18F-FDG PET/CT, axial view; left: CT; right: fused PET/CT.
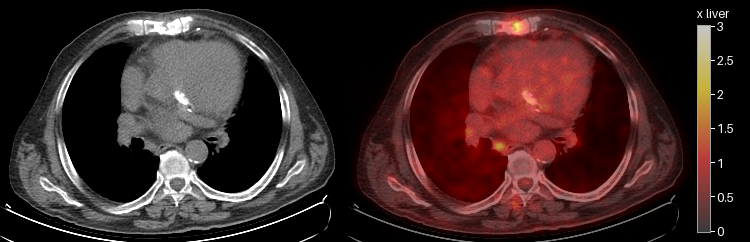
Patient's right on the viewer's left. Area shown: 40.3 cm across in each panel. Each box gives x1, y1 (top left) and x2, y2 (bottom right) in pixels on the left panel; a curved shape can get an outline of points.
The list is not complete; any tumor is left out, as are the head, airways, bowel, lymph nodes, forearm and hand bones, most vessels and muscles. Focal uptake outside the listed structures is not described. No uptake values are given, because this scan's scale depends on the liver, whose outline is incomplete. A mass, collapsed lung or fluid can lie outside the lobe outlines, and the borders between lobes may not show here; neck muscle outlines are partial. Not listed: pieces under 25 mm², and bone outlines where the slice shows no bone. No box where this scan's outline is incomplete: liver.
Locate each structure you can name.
Left lower lobe: x1=198 y1=137 x2=277 y2=192. Right lower lobe at x1=82 y1=146 x2=157 y2=201. Right middle lobe at x1=89 y1=43 x2=129 y2=143. Left upper lobe: x1=228 y1=57 x2=280 y2=145. Right upper lobe: x1=62 y1=46 x2=118 y2=175. Myocardium at outline 212,43 228,46 234,51 241,73 238,94 232,107 219,116 205,113 197,105 215,104 227,92 229,70 221,56 215,53 206,55 189,86 176,78 196,51. Left atrium at x1=152 y1=108 x2=188 y2=137. Right atrium at x1=120 y1=67 x2=143 y2=103. Left ventricle: x1=175 y1=54 x2=228 y2=104. The right ventricle is at x1=143 y1=39 x2=204 y2=76. Aorta at x1=185 y1=139 x2=207 y2=163 and x1=146 y1=75 x2=168 y2=97. The pulmonary artery is at x1=120 y1=128 x2=137 y2=141. The left deep back muscles are at x1=182 y1=197 x2=212 y2=213. Right deep back muscles at x1=148 y1=198 x2=172 y2=217. Left scapula: x1=277 y1=161 x2=304 y2=187. Right scapula at outline 41,178 45,178 60,188 71,200 81,205 70,203 59,192 44,188 40,182. Sternum at x1=144 y1=20 x2=179 y2=34. The vertebrae (parts of two levels) are at x1=161 y1=152 x2=187 y2=171 and outline 185,171 187,173 188,181 191,187 191,189 193,191 197,190 200,193 201,195 201,198 199,198 189,192 180,192 180,191 184,187 186,182 183,176 181,176 180,175 175,175 174,176 172,176 168,181 168,185 169,187 172,190 173,190 175,192 175,193 166,193 161,198 157,200 155,200 155,197 157,195 157,194 163,189 165,185 165,179 167,176 172,176 173,175 181,175 183,174 and x1=172 y1=195 x2=182 y2=204. Right ribs at outline 74,67 76,67 69,80 62,104 57,108 60,90 66,77 and outline 59,145 64,147 69,158 77,177 77,185 64,168 and outline 158,174 161,175 162,182 149,201 127,211 115,212 120,206 135,201 149,191 156,183. Left ribs: x1=242 y1=38 x2=267 y2=60 and x1=280 y1=90 x2=289 y2=120 and outline 282,153 270,180 256,194 244,200 215,198 205,194 191,179 191,174 194,173 212,190 230,195 242,193 258,183 276,157.